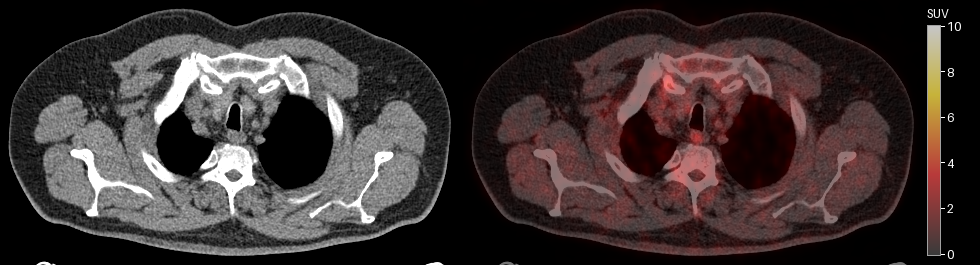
[18F]FDG PET/CT, axial slice; CT on the left, PET fused with CT on the right.
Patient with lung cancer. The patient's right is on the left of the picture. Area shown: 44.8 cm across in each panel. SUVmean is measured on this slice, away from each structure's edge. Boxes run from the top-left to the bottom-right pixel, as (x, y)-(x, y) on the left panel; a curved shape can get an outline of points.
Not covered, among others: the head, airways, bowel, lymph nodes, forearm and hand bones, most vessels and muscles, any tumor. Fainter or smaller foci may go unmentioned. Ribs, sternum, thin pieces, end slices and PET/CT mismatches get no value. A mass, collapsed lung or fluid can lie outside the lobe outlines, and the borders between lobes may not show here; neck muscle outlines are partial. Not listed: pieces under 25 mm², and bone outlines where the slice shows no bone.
The slice passes through the thoracic inlet.
| Structure | Location | Uptake |
|---|---|---|
| upper lobe of the left lung | (260, 97)-(330, 187) | mean SUV 0.5 |
| upper lobe of the right lung | (158, 114)-(209, 173) | mean SUV 0.8 |
| left lobe of the thyroid | (241, 96)-(254, 114) | - |
| right lobe of the thyroid | (213, 96)-(231, 119) | - |
| left paraspinal muscles | (237, 188)-(269, 217) | mean SUV 0.9 |
| right paraspinal muscles | (192, 184)-(226, 212) | mean SUV 1.1 |
| left clavicle | (259, 79)-(278, 92) | - |
| right clavicle | (200, 76)-(221, 93) | mean SUV 2.9 |
| left scapula | outline (381, 151) (391, 152) (392, 156) (378, 166) (377, 176) (360, 201) (361, 209) (373, 218) (371, 221) (362, 221) (356, 208) (337, 203) (311, 215) (322, 203) (331, 199) (352, 204) (373, 175) (375, 156) | - |
| right scapula | outline (77, 148) (92, 153) (94, 166) (103, 179) (124, 183) (148, 194) (121, 185) (104, 187) (97, 196) (97, 214) (87, 214) (96, 195) (87, 165) (71, 154) | mean SUV 0.9 |
| sternum | (205, 52)-(272, 82) | - |
| vertebra | outline (230, 147) (248, 151) (254, 179) (253, 184) (246, 184) (234, 193) (233, 210) (223, 184) (214, 180) (201, 181) (201, 176) (214, 170) (226, 148) | mean SUV 1.9 |
| right ribs | outline (192, 57) (194, 75) (186, 85) (182, 100) (158, 124) (155, 118) (158, 108) (169, 103) (167, 97) (174, 87) (175, 76) (181, 64) and (203, 152)-(216, 167) and outline (144, 154) (148, 154) (161, 167) (173, 174) (176, 180) (166, 181) (160, 178) (150, 169) | - |
| left ribs | (281, 56)-(308, 96) and (329, 101)-(342, 135) | - |